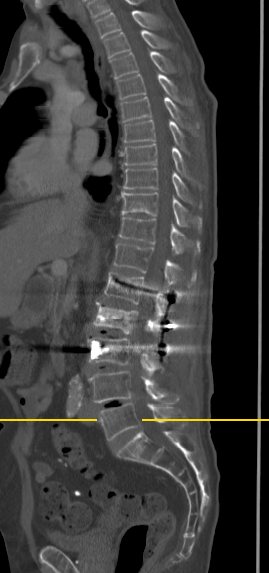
Sagittal CT along the spine; the yellow line, broken over the vertebra, marks the level of the next picture.
The line runs through the body of L5.
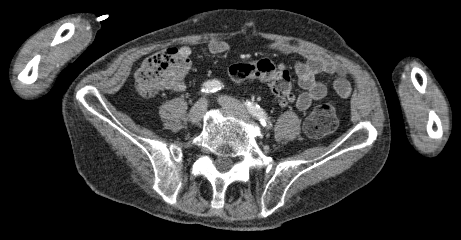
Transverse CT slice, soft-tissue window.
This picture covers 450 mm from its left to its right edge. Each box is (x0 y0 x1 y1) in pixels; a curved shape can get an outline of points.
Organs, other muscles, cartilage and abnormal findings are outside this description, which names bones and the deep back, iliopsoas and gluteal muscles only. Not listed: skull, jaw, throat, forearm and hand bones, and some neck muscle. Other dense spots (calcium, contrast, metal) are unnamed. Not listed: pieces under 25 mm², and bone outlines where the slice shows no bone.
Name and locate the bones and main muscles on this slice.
[{"structure": "L5 vertebra", "location": "(193 110 271 166) and (195 161 244 206)"}, {"structure": "left ilium", "location": "outline 361,121 369,121 374,126 377,134 371,143 349,149 299,174 284,192 283,203 271,214 262,216 261,197 279,163 321,157"}, {"structure": "right ilium", "location": "outline 88,84 97,89 110,113 133,134 160,141 166,146 167,157 180,180 174,203 165,202 153,188 155,170 144,150 109,122 91,113 76,97 78,90"}, {"structure": "sacrum", "location": "(168 144 181 160) and (265 164 271 173)"}, {"structure": "left deep back muscles", "location": "(227 187 257 219)"}, {"structure": "right deep back muscles", "location": "(181 177 211 213)"}, {"structure": "right gluteus maximus", "location": "(130 175 150 194)"}, {"structure": "left gluteus medius", "location": "outline 350,150 363,152 354,165 303,193 290,193 296,181"}, {"structure": "right gluteus medius", "location": "outline 88,114 112,127 140,150 147,158 149,177 141,176 111,148 91,125"}, {"structure": "left psoas", "location": "(275 112 298 140)"}, {"structure": "left iliacus", "location": "outline 341,135 343,136 331,148 318,156 293,157 293,155 310,147 331,143"}, {"structure": "right psoas", "location": "(161 100 187 128)"}, {"structure": "right iliacus", "location": "(116 112 155 137)"}]